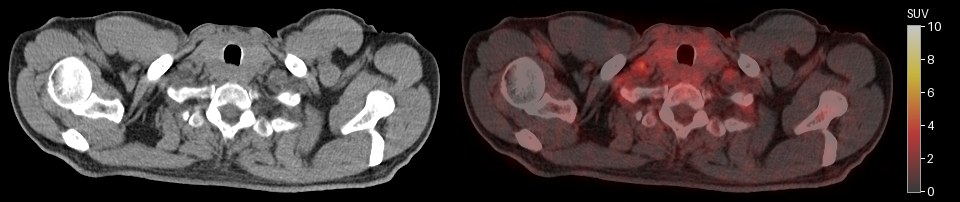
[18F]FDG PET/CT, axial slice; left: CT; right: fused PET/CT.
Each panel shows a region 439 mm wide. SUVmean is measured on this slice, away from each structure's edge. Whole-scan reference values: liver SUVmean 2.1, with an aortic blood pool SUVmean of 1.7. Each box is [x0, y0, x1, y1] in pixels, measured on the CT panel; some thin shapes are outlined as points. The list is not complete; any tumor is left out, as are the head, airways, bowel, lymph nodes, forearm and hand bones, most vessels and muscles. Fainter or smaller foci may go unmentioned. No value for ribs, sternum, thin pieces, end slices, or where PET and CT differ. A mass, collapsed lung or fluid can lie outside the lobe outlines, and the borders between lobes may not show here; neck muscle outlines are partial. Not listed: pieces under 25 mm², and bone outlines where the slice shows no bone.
Lower neck and top of the chest.
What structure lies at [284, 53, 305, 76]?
Left clavicle, mean SUV 0.7.
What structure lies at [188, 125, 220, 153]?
Right paraspinal muscles, mean SUV 1.0.
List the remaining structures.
Right clavicle: [148, 53, 174, 79]; mean SUV 0.5
Left paraspinal muscles: [233, 130, 266, 161]; mean SUV 1.0
Right ribs: [168, 88, 211, 101] and [182, 110, 189, 119]
Right lobe of the thyroid: [209, 40, 234, 64]; mean SUV 2.8, above the liver
Right humerus: [48, 57, 91, 109]; mean SUV 0.5
Left ribs: [279, 92, 298, 106] and [268, 118, 294, 130]
Right scapula: [72, 91, 123, 122] and [63, 129, 87, 150]; mean SUV 1.0
Vertebrae (parts of two levels): [207, 84, 250, 140] and [244, 111, 270, 135] and [190, 113, 203, 126]; mean SUV 2.0
Left lobe of the thyroid: [235, 40, 261, 76]; mean SUV 2.1, similar to the liver
Left scapula: [343, 90, 394, 165]; mean SUV 1.2
A focus of increased uptake lies in the lower neck, right of the midline, at [183, 59, 193, 73]; SUV up to 4.4 here.